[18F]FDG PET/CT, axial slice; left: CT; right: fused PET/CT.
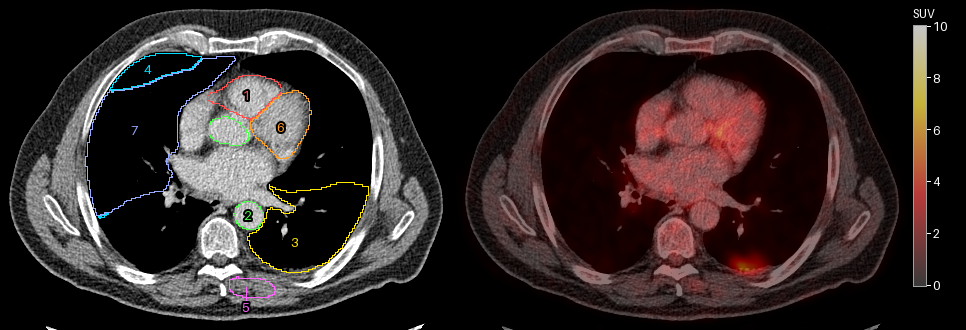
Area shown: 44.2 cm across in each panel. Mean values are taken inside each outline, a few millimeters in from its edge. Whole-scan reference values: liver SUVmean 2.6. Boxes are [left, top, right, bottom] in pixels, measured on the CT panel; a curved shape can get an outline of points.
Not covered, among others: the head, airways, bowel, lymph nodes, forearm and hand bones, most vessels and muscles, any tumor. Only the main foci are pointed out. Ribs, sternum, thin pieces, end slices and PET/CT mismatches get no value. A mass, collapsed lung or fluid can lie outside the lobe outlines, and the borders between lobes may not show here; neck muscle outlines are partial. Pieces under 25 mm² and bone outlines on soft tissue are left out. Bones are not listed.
Thoracic level.
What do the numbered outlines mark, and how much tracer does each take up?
1: right ventricle, mean SUV 1.7, below the liver
2: aorta, mean SUV 1.9, below the liver
3: lower lobe of the left lung, mean SUV 0.7 outside the focus, well below the liver
4: upper lobe of the right lung, mean SUV 0.4, well below the liver
5: left paraspinal muscles, mean SUV 1.1
6: heart muscle, mean SUV 3.0, above the liver
7: middle lobe of the right lung, mean SUV 0.5, well below the liver
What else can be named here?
Lower lobe of the right lung: [99, 192, 209, 272]; mean SUV 0.6, well below the liver
Upper lobe of the left lung: [242, 52, 371, 191]; mean SUV 0.5, well below the liver
Left atrium: [196, 149, 269, 197]; mean SUV 2.0, below the liver
Right atrium: [178, 99, 208, 146]; mean SUV 2.3, similar to the liver
Right paraspinal muscles: [167, 276, 215, 297]; mean SUV 0.7
A focus of increased uptake lies in the lower lobe of the left lung, at [278, 260, 304, 272]; SUV up to 5.6 here.